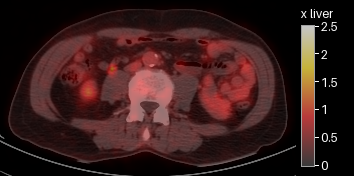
PET/CT with FDG, transverse slice; PET fused with CT.
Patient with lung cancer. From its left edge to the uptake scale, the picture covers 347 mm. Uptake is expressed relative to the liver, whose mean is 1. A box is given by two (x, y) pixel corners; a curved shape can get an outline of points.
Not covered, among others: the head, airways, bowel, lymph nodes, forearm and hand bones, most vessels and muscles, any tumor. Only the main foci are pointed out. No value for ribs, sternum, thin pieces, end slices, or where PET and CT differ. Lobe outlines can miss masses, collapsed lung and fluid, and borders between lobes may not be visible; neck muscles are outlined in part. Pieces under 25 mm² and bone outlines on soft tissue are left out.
Abdominal level.
Structures:
- Right kidney: (80, 81)-(96, 98)
- Aorta: (143, 51)-(158, 66)
- Inferior vena cava: (127, 61)-(140, 69)
- Left deep back muscles: (152, 120)-(198, 151); mean uptake 0.3 times the liver's
- Right deep back muscles: (95, 119)-(140, 149); mean uptake 0.3 times the liver's
- Left psoas: (175, 75)-(195, 109); mean uptake 0.2 times the liver's
- Right psoas: (101, 70)-(128, 101); mean uptake 0.3 times the liver's
- Vertebrae (parts of two levels): (126, 71)-(172, 124) and (134, 112)-(142, 120) and (154, 113)-(162, 121) and (144, 131)-(148, 138)